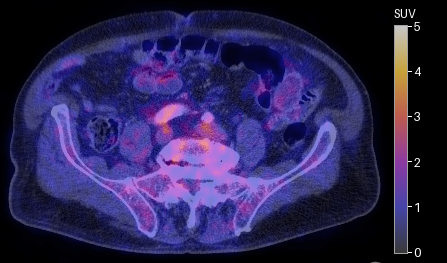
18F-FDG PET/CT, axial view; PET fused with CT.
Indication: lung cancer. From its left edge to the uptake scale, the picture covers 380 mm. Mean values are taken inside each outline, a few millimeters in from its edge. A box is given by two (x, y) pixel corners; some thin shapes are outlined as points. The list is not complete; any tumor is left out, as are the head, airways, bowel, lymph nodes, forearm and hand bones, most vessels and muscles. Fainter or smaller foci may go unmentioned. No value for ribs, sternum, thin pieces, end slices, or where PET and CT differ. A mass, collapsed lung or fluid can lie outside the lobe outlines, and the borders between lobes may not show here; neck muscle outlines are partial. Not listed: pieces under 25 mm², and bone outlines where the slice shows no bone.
Pelvis.
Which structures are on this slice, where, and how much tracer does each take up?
Anatomy and uptake:
Left common iliac artery: (203, 112)-(213, 121)
Right iliac artery: (154, 104)-(185, 123); mean SUV 2.4
Left iliac vein: (195, 122)-(214, 137)
Right iliac vein: (155, 127)-(173, 143)
Left paraspinal muscles: (198, 210)-(229, 241); mean SUV 1.1
Right paraspinal muscles: (160, 207)-(185, 241); mean SUV 0.8
Right gluteus maximus: (109, 222)-(134, 234)
Left gluteus medius: outline (332, 152) (337, 155) (337, 174) (331, 186) (317, 194) (298, 198) (268, 217) (258, 218) (263, 205) (272, 196) (308, 175); mean SUV 0.8
Right gluteus medius: outline (41, 144) (48, 144) (54, 155) (73, 173) (119, 199) (131, 218) (121, 220) (79, 201) (47, 192) (37, 177); mean SUV 0.8
Right gluteus minimus: (52, 125)-(65, 161)
Left psoas muscle: (235, 121)-(263, 163); mean SUV 1.0
Left iliacus muscle: (258, 159)-(297, 177); mean SUV 0.8
Right psoas muscle: (120, 122)-(149, 160); mean SUV 1.3
Right iliacus muscle: (86, 156)-(133, 177); mean SUV 1.0
Left iliac bone: outline (327, 121) (336, 130) (328, 155) (316, 166) (272, 192) (249, 221) (248, 231) (235, 234) (235, 213) (254, 186) (255, 178) (274, 179) (290, 172) (311, 152) (318, 130); mean SUV 1.3
Right iliac bone: outline (58, 104) (65, 104) (68, 108) (72, 146) (83, 163) (107, 179) (128, 176) (156, 213) (157, 228) (153, 237) (138, 229) (134, 215) (113, 191) (70, 163) (61, 147) (60, 132) (52, 115) (52, 108); mean SUV 1.5
Sacrum: (132, 162)-(254, 212); mean SUV 1.5
Vertebra: (163, 139)-(237, 164) and (203, 199)-(214, 206); mean SUV 2.0